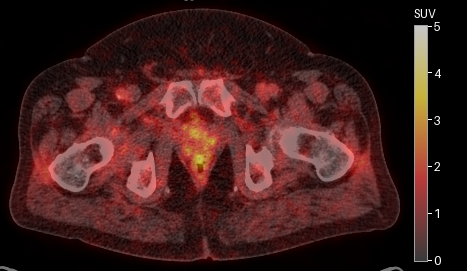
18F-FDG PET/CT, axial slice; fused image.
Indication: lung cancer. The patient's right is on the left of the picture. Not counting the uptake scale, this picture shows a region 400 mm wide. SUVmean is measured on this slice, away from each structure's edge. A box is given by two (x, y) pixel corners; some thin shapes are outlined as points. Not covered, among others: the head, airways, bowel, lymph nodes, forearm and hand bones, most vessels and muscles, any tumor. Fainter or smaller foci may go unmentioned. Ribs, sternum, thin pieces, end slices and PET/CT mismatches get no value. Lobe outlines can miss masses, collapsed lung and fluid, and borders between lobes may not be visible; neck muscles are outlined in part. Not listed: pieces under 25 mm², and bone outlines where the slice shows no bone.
The slice passes through the pelvis.
| Structure | Location | Uptake |
|---|---|---|
| left femoral artery | (269, 84)-(278, 95) | - |
| right femoral artery | (116, 88)-(125, 98) | - |
| left femoral vein | (256, 84)-(268, 98) | - |
| right femoral vein | (126, 85)-(139, 100) | - |
| left gluteus maximus | (220, 173)-(372, 241) | SUVmean 0.8 |
| right gluteus maximus | (31, 188)-(181, 241) | SUVmean 0.7 |
| left iliopsoas | (288, 93)-(316, 123) | SUVmean 1.0 |
| right iliopsoas | (86, 104)-(108, 130) | SUVmean 0.7 |
| left ischium | (245, 144)-(273, 192) | SUVmean 1.0 |
| left pubic bone | (199, 79)-(233, 117) | SUVmean 1.4 |
| right ischium | (126, 153)-(155, 197) | SUVmean 1.2 |
| right pubic bone | (160, 81)-(195, 118) | SUVmean 1.0 |
| left femur | (279, 125)-(353, 181) | SUVmean 0.6 |
| right femur | (49, 136)-(114, 191) | SUVmean 0.7 |